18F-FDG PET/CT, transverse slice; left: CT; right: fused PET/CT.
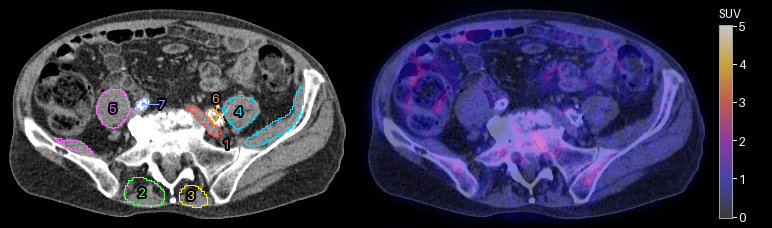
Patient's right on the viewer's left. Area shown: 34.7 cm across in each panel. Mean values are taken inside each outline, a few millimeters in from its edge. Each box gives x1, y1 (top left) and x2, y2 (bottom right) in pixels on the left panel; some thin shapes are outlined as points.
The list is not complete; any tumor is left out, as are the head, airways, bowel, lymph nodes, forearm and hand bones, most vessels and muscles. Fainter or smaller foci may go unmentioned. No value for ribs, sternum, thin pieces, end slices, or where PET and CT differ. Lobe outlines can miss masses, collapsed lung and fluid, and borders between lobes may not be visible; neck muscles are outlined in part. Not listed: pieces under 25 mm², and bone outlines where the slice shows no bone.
Pelvis.
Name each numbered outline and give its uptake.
1: left iliac vein
2: right deep back muscles, SUVmean 0.6
3: left deep back muscles, SUVmean 0.7
4: left psoas and iliacus, SUVmean 0.8
5: right psoas and iliacus, SUVmean 0.9
6: left iliac artery
7: right iliac artery
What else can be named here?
Right iliac vein: x1=130 y1=109 x2=140 y2=114
Left gluteus maximus: x1=238 y1=174 x2=281 y2=197
Left gluteus medius: outline 324,105 331,112 331,128 317,150 254,182 242,182 256,161 303,134; SUVmean 0.8
Right gluteus medius: x1=38 y1=148 x2=63 y2=164
Left ilium: outline 304,69 314,69 323,80 315,92 303,127 256,157 238,178 229,199 216,204 210,189 219,174 236,162 241,148 266,148 296,124 304,104; SUVmean 1.3
Right ilium: outline 25,117 32,118 58,145 75,154 104,161 107,170 117,178 118,188 114,196 102,193 95,178 74,160 44,145 33,144 25,133; SUVmean 1.1
Sacrum: x1=118 y1=128 x2=238 y2=194; SUVmean 1.4
Vertebra: x1=135 y1=111 x2=191 y2=131; SUVmean 1.3